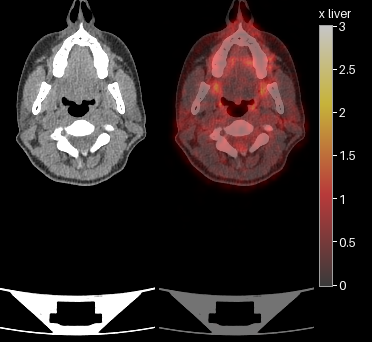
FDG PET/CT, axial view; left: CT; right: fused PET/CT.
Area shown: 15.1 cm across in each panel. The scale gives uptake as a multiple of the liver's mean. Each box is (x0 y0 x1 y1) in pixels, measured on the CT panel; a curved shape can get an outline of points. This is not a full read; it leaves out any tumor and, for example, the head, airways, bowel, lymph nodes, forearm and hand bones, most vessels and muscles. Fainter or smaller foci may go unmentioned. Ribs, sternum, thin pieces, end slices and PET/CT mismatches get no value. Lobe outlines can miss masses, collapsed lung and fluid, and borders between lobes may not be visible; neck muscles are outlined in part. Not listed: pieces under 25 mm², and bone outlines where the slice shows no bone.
Level of the upper cervical spine.
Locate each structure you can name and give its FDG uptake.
Cervical vertebrae (parts of two levels): (66 120 93 135) and (106 125 113 130) and (51 128 77 156) and (100 134 108 141) and (91 137 107 150); about 0.6 x liver